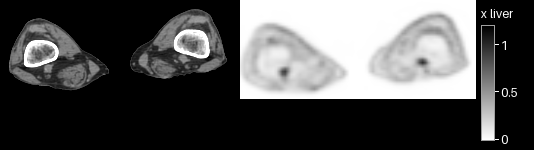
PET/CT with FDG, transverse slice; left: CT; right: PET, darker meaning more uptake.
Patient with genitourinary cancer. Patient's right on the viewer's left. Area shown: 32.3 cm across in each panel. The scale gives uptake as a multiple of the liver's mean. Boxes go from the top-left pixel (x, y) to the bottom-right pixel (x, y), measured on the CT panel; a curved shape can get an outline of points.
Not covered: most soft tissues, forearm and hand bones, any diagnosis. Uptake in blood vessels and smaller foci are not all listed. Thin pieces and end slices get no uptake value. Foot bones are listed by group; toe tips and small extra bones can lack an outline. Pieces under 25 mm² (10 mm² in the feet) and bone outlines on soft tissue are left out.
The slice passes through the thighs.
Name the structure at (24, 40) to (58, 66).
Right femur, mean uptake 0.2 times the liver's.
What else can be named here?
Left femur: (174, 29) to (209, 58); mean uptake 0.1 times the liver's